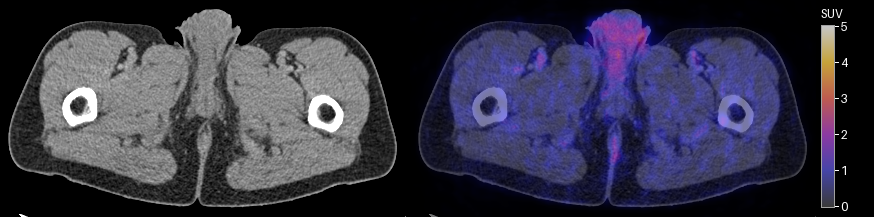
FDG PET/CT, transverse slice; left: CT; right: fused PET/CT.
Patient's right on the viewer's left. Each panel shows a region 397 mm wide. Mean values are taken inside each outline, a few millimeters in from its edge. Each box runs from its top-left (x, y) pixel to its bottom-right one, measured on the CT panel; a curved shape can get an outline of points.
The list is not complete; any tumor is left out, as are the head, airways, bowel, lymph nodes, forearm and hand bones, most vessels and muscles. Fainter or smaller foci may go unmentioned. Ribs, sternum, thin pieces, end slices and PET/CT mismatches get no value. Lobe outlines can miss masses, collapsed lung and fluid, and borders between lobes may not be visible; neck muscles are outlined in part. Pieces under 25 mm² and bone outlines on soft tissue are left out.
Upper thighs.
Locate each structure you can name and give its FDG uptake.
Outlined structures:
Left gluteus maximus: (229, 142) to (354, 188); SUVmean 0.5
Right gluteus maximus: (48, 132) to (174, 182); SUVmean 0.5
Left femur: (308, 95) to (342, 131); SUVmean 0.7
Right femur: (62, 87) to (96, 125); SUVmean 0.5